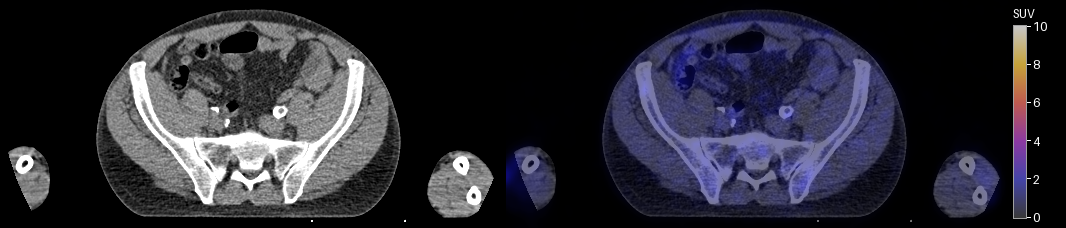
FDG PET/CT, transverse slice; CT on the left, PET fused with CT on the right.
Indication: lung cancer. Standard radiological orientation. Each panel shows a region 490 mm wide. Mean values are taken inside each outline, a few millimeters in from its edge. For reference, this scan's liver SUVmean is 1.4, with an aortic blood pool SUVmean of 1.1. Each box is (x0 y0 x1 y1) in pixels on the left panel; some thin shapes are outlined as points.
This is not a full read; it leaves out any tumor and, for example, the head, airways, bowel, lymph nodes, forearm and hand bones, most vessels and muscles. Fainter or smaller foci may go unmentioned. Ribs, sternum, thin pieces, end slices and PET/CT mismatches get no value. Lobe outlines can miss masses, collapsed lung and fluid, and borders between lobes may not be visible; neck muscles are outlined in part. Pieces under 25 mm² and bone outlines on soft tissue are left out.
The slice passes through the pelvis.
Left iliac artery at (273 106 287 118). The right iliac artery is at (211 106 218 114). The left iliac vein is at (260 115 286 134), SUVmean about 0.9, below the liver. Right iliac vein: (210 115 221 128). The left deep back muscles are at (253 182 279 204), SUVmean about 0.7. The right deep back muscles are at (216 182 244 204), SUVmean about 0.8. Left gluteus maximus at (317 189 335 195). Right gluteus maximus: (153 182 184 193). Left gluteus medius outline 374,86 383,89 386,97 386,121 375,150 346,178 326,187 310,187 314,172 364,121: SUVmean about 0.8. Right gluteus medius, outline 110,102 118,102 133,127 184,169 189,177 186,184 166,182 137,164 123,150 108,124 106,108, SUVmean about 0.8. The left gluteus minimus is at (350 89 367 130). Right gluteus minimus: outline 125,80 129,82 133,104 149,129 149,134 134,124 126,110 122,94. Left iliopsoas, (288 69 350 138), SUVmean about 0.7. The right iliopsoas is at (148 75 207 134), SUVmean about 0.8. Left ilium outline 350,59 358,60 364,66 358,108 346,130 310,172 295,201 285,202 283,180 288,172 305,156 310,143 318,140 337,121 344,108 350,91: SUVmean about 1.2. The right ilium is at outline 136,62 144,62 145,85 156,116 179,137 195,137 193,147 196,153 213,172 216,182 209,204 200,199 190,174 142,118 130,76 131,65, SUVmean about 1.2. Sacrum, (194 132 307 179) and (231 171 269 190), SUVmean about 1.1.